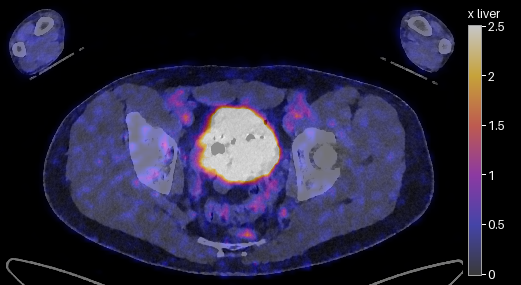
18F-FDG PET/CT, axial view; fused image.
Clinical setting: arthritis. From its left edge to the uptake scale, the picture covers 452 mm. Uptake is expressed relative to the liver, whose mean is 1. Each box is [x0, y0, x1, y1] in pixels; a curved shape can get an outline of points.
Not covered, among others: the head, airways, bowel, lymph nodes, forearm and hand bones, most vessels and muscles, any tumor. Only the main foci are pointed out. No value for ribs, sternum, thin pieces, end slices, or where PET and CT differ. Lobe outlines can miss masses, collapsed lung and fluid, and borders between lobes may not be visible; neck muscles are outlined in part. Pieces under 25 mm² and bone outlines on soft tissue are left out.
The slice passes through the pelvis.
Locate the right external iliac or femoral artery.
At [170, 98, 181, 109].
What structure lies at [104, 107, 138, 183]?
Right gluteus minimus, mean uptake 0.3 times the liver's.
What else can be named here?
Left iliopsoas: [299, 93, 348, 126]; mean uptake 0.3 times the liver's
Left ilium and acetabulum: [293, 127, 341, 200]; mean uptake 0.2 times the liver's
Left gluteus medius: [349, 116, 400, 195]; mean uptake 0.2 times the liver's
Sacrum: [199, 238, 252, 255]
Right gluteus maximus: outline 75,182 86,182 160,211 185,235 206,248 208,257 193,260 173,254 138,235 92,217 76,200; mean uptake 0.2 times the liver's
Left external iliac or femoral vein: [282, 108, 298, 130]
Right gluteus medius: [70, 107, 120, 190]; mean uptake 0.3 times the liver's
Left femur: [314, 146, 338, 168]
Left gluteus maximus: outline 395,176 398,180 394,201 380,217 324,238 289,257 259,258 256,255 259,248 269,244 282,230 313,211 349,204; mean uptake 0.2 times the liver's
Right ilium and acetabulum: [127, 112, 176, 194]; mean uptake 0.3 times the liver's
Right external iliac or femoral vein: [179, 107, 194, 124]
Left external iliac or femoral artery: [296, 99, 308, 112]
Right iliopsoas: [128, 87, 177, 132]; mean uptake 0.2 times the liver's
Left gluteus minimus: outline 361,118 365,118 363,127 368,141 365,160 351,184 336,192 358,141; mean uptake 0.2 times the liver's
Further areas of uptake in the abdomen or pelvis: [201, 107, 278, 181]; peak over 2.5 x liver, where the scale ends.